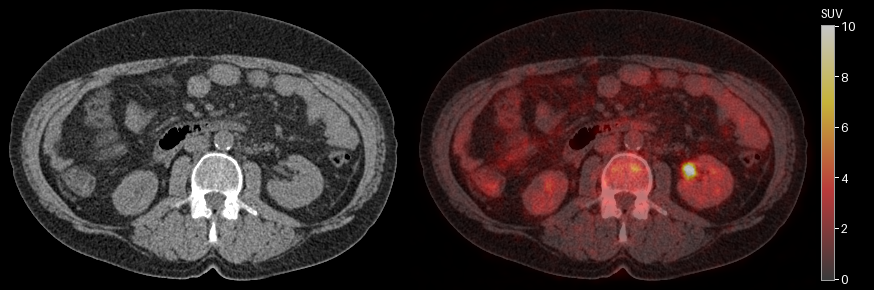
FDG PET/CT, axial slice; CT on the left, PET fused with CT on the right.
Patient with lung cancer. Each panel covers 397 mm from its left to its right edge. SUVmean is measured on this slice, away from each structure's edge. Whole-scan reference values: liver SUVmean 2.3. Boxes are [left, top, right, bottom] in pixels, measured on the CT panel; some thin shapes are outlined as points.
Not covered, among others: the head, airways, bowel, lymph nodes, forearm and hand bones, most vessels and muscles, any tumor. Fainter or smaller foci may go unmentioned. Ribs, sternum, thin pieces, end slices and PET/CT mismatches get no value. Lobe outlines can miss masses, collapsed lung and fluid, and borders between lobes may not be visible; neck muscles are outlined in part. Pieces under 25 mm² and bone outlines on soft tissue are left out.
Abdominal level.
[{"structure": "left kidney", "location": "[267, 154, 323, 207]", "uptake": "SUVmean about 2.8, above the liver"}, {"structure": "right kidney", "location": "[113, 170, 157, 215]", "uptake": "SUVmean about 2.5, similar to the liver"}, {"structure": "aorta", "location": "[213, 131, 232, 149]", "uptake": "SUVmean about 1.9, below the liver"}, {"structure": "inferior vena cava", "location": "[184, 136, 207, 152]", "uptake": "SUVmean about 2.1, similar to the liver"}, {"structure": "left deep back muscles", "location": "[221, 214, 291, 259]", "uptake": "SUVmean about 0.8"}, {"structure": "right deep back muscles", "location": "[138, 213, 206, 258]", "uptake": "SUVmean about 1.0"}, {"structure": "left psoas", "location": "[244, 162, 258, 201]", "uptake": "SUVmean about 1.1"}, {"structure": "right psoas", "location": "[170, 157, 189, 195]", "uptake": "SUVmean about 1.2"}, {"structure": "vertebrae (parts of two levels)", "location": "[187, 153, 257, 218] and [199, 206, 211, 216] and [222, 210, 229, 218] and [210, 225, 215, 239]", "uptake": "SUVmean about 3.4"}]
On PET there is increased uptake at [271, 162, 288, 181], in or next to the left kidney (peak over SUV 10, where the scale ends).